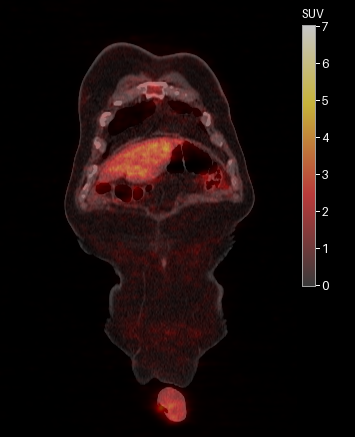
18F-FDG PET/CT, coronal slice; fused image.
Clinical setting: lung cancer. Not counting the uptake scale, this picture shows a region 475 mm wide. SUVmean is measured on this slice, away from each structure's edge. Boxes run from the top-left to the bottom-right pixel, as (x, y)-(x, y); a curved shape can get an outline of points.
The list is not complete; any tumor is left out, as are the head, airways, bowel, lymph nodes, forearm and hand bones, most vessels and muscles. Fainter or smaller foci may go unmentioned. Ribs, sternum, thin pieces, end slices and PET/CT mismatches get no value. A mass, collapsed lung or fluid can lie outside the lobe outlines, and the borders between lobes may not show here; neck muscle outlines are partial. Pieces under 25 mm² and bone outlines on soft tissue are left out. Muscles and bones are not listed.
The plane lies in the front part of the trunk.
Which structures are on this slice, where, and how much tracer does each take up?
[{"structure": "liver", "location": "(98, 139)-(183, 183)", "uptake": "mean SUV 2.8"}, {"structure": "middle lobe of the right lung", "location": "(110, 103)-(153, 132)", "uptake": "mean SUV 0.3"}, {"structure": "upper lobe of the left lung", "location": "(171, 105)-(189, 112) and (194, 111)-(198, 113)"}, {"structure": "stomach with its contents", "location": "(170, 141)-(205, 166)", "uptake": "mean SUV 0.8"}]